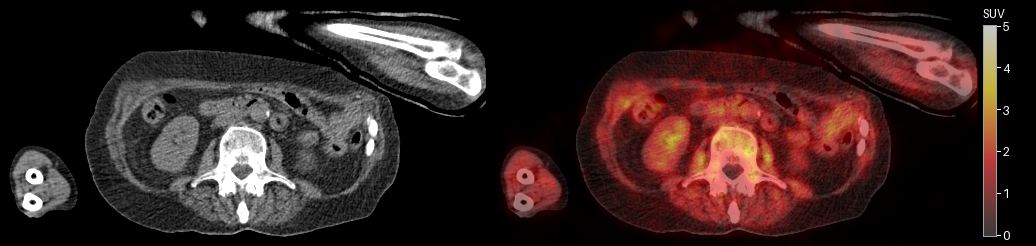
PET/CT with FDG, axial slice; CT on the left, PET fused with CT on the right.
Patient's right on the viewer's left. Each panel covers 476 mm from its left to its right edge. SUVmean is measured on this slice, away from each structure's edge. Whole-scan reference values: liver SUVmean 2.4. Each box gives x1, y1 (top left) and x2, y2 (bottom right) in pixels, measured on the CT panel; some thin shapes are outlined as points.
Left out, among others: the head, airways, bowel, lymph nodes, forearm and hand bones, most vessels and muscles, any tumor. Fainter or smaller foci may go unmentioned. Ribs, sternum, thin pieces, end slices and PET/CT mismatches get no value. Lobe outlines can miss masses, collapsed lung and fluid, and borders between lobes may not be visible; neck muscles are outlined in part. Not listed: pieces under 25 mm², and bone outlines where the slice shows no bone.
Abdominal level.
The left kidney is at x1=299 y1=152 x2=312 y2=167. The right kidney is at x1=150 y1=115 x2=198 y2=171, SUVmean about 2.2, similar to the liver. Aorta, x1=250 y1=103 x2=268 y2=121, SUVmean about 1.8, below the liver. The inferior vena cava is at x1=216 y1=117 x2=232 y2=125. Left deep back muscles x1=250 y1=185 x2=298 y2=222: SUVmean about 1.5. The right deep back muscles are at x1=183 y1=185 x2=235 y2=222, SUVmean about 1.6. The left psoas is at x1=270 y1=140 x2=282 y2=168. Right psoas x1=201 y1=140 x2=214 y2=170: SUVmean about 2.5. Vertebrae (parts of two levels) outline 232,126 246,126 260,132 265,138 263,161 266,168 294,183 294,187 270,179 263,183 262,194 258,194 254,182 241,185 229,179 225,193 221,194 219,183 212,178 192,185 199,175 218,165 221,156 219,143 and x1=227 y1=183 x2=234 y2=191 and x1=247 y1=183 x2=255 y2=193 and x1=236 y1=203 x2=248 y2=221: SUVmean about 2.5. The left ribs are at x1=370 y1=120 x2=375 y2=131 and x1=367 y1=138 x2=372 y2=153.